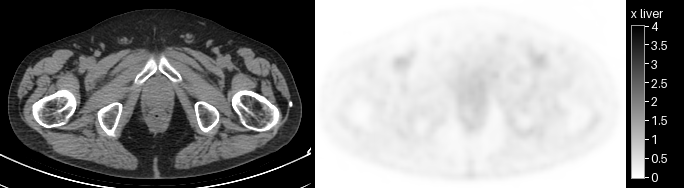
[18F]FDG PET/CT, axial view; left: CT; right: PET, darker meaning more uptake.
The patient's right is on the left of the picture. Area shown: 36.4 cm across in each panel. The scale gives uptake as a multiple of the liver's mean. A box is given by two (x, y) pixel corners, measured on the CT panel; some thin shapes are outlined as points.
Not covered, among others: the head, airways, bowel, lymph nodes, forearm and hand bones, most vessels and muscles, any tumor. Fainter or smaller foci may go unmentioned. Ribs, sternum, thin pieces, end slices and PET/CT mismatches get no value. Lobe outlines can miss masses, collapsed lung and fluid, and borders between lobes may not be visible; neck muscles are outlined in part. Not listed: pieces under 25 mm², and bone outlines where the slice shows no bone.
The slice passes through the pelvis.
The left gluteus maximus is at (177, 135)-(267, 168), mean uptake 0.3 times the liver's. The right gluteus maximus is at (44, 132)-(135, 168), mean uptake 0.3 times the liver's. Left iliopsoas: (235, 74)-(252, 88). Right iliopsoas, (58, 73)-(76, 90), mean uptake 0.3 times the liver's. Left ischium (195, 101)-(218, 132): mean uptake 0.3 times the liver's. Left pubic bone, (158, 56)-(181, 83), mean uptake 0.6 times the liver's. The right ischium is at (98, 102)-(121, 136), mean uptake 0.3 times the liver's. Right pubic bone: (135, 59)-(156, 85). Left femur (232, 90)-(278, 131): mean uptake 0.2 times the liver's. Right femur (32, 90)-(76, 127): mean uptake 0.2 times the liver's.